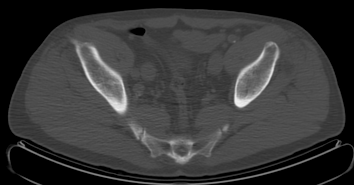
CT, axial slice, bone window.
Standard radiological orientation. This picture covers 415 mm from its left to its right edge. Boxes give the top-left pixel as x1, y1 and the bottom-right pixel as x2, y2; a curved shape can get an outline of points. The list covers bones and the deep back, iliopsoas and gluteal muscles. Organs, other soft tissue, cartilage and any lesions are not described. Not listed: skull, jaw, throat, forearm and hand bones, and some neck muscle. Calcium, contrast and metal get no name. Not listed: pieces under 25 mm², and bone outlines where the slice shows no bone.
The slice passes through the pelvis.
Labeled structures:
- Left ilium: x1=234 y1=42 x2=279 y2=108
- Right ilium: x1=72 y1=40 x2=127 y2=115 and x1=127 y1=118 x2=141 y2=136
- Sacrum: x1=141 y1=129 x2=220 y2=163
- Left gluteus maximus: x1=212 y1=113 x2=321 y2=162
- Right gluteus maximus: x1=34 y1=113 x2=148 y2=164
- Left gluteus medius: x1=252 y1=52 x2=325 y2=118
- Right gluteus medius: x1=28 y1=56 x2=108 y2=120
- Left gluteus minimus: outline 291,48 300,54 288,81 272,97 261,100 279,71 284,53
- Right gluteus minimus: outline 62,47 71,51 80,73 101,96 105,105 85,98 71,85 58,55
- Left iliopsoas: x1=224 y1=26 x2=281 y2=70
- Right iliopsoas: x1=77 y1=27 x2=131 y2=73